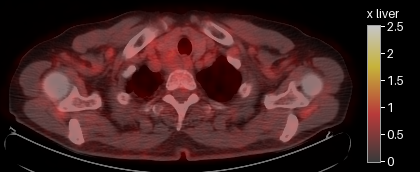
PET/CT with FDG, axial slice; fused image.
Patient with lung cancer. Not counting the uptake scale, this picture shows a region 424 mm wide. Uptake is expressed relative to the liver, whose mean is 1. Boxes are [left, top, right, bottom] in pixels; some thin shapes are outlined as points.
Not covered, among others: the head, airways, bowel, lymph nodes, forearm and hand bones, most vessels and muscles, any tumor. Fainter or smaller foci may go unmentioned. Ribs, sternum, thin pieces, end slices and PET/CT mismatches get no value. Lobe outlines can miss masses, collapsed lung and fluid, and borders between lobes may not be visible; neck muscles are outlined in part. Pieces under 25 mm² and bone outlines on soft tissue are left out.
The slice passes through the thoracic inlet.
Upper lobe of the left lung [198, 57, 239, 101]: about 0.3 x liver. Upper lobe of the right lung: [127, 67, 160, 97]. Left lobe of the thyroid at [183, 30, 204, 58]. Right lobe of the thyroid: [157, 31, 182, 51]. Left paraspinal muscles [186, 105, 209, 128]: about 0.3 x liver. Right paraspinal muscles [153, 105, 175, 128]: about 0.3 x liver. Left clavicle, [204, 23, 233, 46], about 0.3 x liver. Right clavicle [123, 29, 156, 59]: about 0.4 x liver. The left humerus is at [295, 73, 323, 100]. Right humerus [42, 72, 73, 103]: about 0.2 x liver. The left scapula is at outline 293,81 309,102 292,110 298,127 290,138 283,140 281,135 288,112 281,107 268,108 264,100 268,94 284,92, about 0.4 x liver. Right scapula outline 74,87 84,97 96,93 100,98 98,107 84,109 75,116 83,139 80,143 74,142 68,136 69,123 74,115 70,111 59,109 55,104 65,98: about 0.4 x liver. The vertebrae (parts of two levels) are at [166, 70, 195, 89] and [164, 95, 172, 99] and [188, 95, 197, 100] and outline 164,98 173,99 179,104 197,99 185,110 178,129 179,115 176,109 164,100 and [153, 104, 162, 112] and [204, 105, 210, 111], about 0.7 x liver. Right ribs: [124, 66, 135, 77] and [119, 93, 130, 103] and [141, 106, 151, 112]. Left ribs: [228, 57, 239, 68] and [238, 84, 250, 97].